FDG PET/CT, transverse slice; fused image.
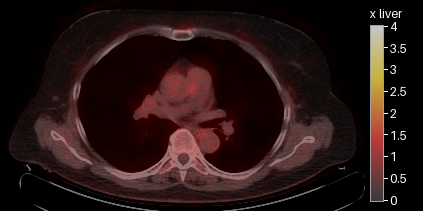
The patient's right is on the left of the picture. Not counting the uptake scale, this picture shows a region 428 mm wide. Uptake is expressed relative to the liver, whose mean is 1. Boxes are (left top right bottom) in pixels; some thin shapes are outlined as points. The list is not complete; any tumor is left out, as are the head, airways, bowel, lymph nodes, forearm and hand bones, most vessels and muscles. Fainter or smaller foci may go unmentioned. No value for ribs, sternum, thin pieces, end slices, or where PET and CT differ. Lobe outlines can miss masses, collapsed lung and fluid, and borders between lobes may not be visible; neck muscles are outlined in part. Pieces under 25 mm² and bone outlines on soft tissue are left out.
Thoracic level.
Anatomy and uptake:
Left lower lobe: (205 127 278 171); mean uptake 0.2 times the liver's
Right lower lobe: (82 113 176 171); mean uptake 0.3 times the liver's
Right middle lobe: (78 86 142 117)
Left upper lobe: (181 38 282 130); mean uptake 0.2 times the liver's
Right upper lobe: (79 37 180 100) and (78 110 100 120); mean uptake 0.2 times the liver's
Aorta: (161 74 187 101) and (199 131 219 153); mean uptake 0.8 times the liver's
Pulmonary artery: outline 192,69 204,70 210,79 207,95 200,104 174,118 144,113 145,107 183,102 189,91 187,74 and (224 124 232 133); mean uptake 0.8 times the liver's
Left deep back muscles: (187 170 213 184)
Right deep back muscles: (155 169 179 181)
Left scapula: (272 136 313 164)
Right scapula: (51 131 89 162)
Sternum: (170 30 192 40)
Vertebrae (parts of two levels): outline 179,130 185,130 191,135 195,144 194,158 207,171 206,174 192,166 173,166 159,172 172,159 171,137 and (180 171 185 179)
Right ribs: (98 42 119 61) and (73 83 79 98) and (76 118 86 143) and outline 155,165 154,173 128,179 117,176 106,168 135,174
Left ribs: (262 63 280 90) and (284 106 289 122) and (273 132 284 151) and (214 167 259 179)